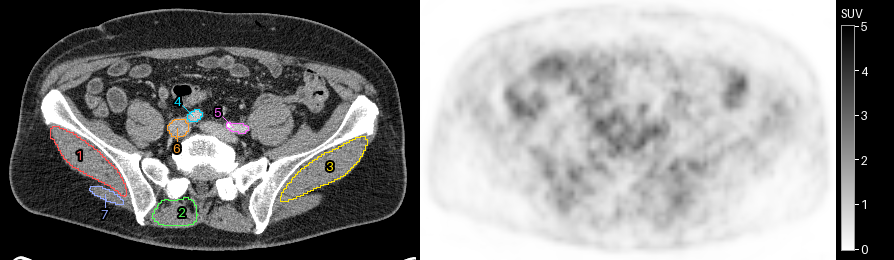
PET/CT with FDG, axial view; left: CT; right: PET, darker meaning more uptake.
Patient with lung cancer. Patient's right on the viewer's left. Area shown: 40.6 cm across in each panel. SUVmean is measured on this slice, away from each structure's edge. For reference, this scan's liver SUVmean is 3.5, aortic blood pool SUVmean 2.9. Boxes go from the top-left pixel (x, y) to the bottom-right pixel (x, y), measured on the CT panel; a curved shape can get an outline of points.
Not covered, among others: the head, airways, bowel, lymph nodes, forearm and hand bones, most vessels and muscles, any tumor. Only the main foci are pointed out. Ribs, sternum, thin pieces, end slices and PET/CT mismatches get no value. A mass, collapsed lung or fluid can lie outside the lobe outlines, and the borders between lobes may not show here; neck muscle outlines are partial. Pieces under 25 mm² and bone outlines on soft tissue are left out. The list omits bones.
Pelvis.
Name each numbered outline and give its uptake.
1: right gluteus medius, mean SUV 0.7
2: right paraspinal muscles, mean SUV 0.8
3: left gluteus medius, mean SUV 0.7
4: right iliac artery
5: left iliac artery
6: right common iliac vein, mean SUV 2.7, below the liver
7: right gluteus maximus
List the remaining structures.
Left iliac vein: (201, 120) to (237, 142); mean SUV 2.2, below the liver
Left paraspinal muscles: (207, 203) to (248, 230); mean SUV 1.1
Left gluteus maximus: (278, 196) to (320, 218); mean SUV 0.6
Left iliopsoas muscle: (247, 103) to (347, 155); mean SUV 1.0
Right iliopsoas muscle: (78, 102) to (162, 150); mean SUV 0.9